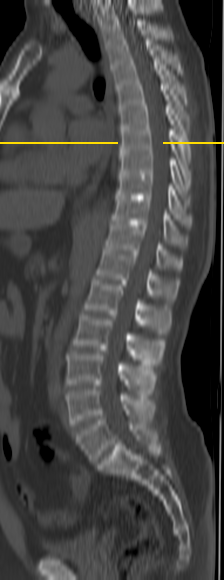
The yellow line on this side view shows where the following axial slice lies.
The slice is at T7.
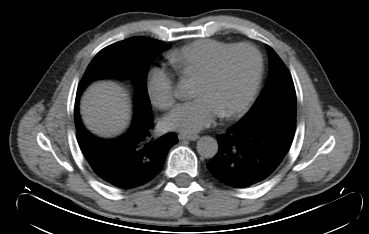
CT, axial slice, soft-tissue window.
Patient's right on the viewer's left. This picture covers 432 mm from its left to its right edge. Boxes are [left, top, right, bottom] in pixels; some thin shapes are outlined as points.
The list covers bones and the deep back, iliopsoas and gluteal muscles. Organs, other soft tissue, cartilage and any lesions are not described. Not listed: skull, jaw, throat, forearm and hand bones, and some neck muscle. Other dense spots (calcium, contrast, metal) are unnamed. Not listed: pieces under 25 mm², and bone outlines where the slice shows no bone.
| Structure | Location |
|---|---|
| part of T6 | [179, 198, 186, 204] |
| T7 vertebra | [167, 147, 196, 176] and [165, 184, 201, 197] |
| left 4th rib | [261, 37, 270, 44] |
| left 5th rib | [291, 70, 302, 101] |
| left 6th rib | [289, 126, 303, 161] |
| left 7th rib | [237, 182, 271, 198] |
| right 4th rib | [92, 42, 108, 54] |
| right 5th rib | [67, 79, 77, 112] |
| right 6th rib | [69, 134, 82, 167] |
| right 7th rib | [92, 182, 121, 199] |
| sternum | [168, 26, 205, 40] |
| left scapula | outline 330,137 334,139 334,145 328,152 320,153 304,167 298,170 294,169 297,165 311,160 |
| right scapula | outline 39,133 49,141 55,155 61,161 66,162 72,168 71,170 62,165 49,150 39,145 37,141 |
| left deep back muscles | [189, 194, 229, 212] |
| right deep back muscles | [141, 193, 178, 213] |